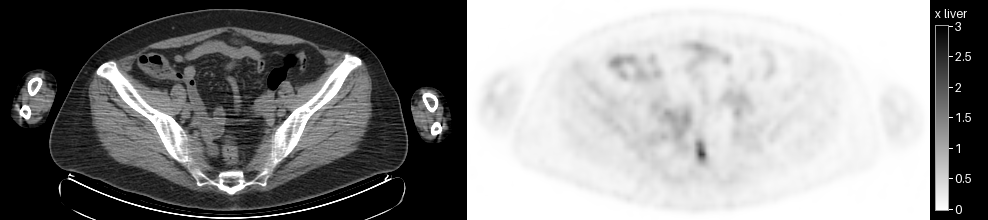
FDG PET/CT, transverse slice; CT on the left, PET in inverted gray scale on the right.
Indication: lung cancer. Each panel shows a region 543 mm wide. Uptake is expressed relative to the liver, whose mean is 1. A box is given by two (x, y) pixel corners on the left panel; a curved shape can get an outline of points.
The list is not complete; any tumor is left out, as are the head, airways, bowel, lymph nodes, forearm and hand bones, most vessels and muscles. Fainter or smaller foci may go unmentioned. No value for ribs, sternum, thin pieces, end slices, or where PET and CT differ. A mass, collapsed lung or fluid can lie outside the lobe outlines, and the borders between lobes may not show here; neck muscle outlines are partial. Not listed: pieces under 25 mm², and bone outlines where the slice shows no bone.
The slice passes through the pelvis.
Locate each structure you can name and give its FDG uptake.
Left iliac artery at (275, 100)-(279, 104). Right iliac artery: (184, 104)-(190, 108). Left iliac vein: (276, 107)-(284, 116). The right iliac vein is at (182, 109)-(189, 118). The left gluteus maximus is at outline (354, 129) (360, 132) (359, 140) (348, 152) (280, 184) (270, 183) (274, 174) (305, 151), mean uptake 0.2 times the liver's. Right gluteus maximus, outline (101, 133) (125, 139) (155, 153) (186, 172) (194, 181) (194, 187) (185, 187) (117, 159) (102, 145), mean uptake 0.3 times the liver's. Left gluteus medius, outline (361, 76) (369, 83) (368, 112) (365, 119) (361, 123) (303, 145) (314, 125) (350, 95), mean uptake 0.2 times the liver's. The right gluteus medius is at outline (93, 93) (102, 95) (128, 119) (149, 132) (161, 143) (163, 149) (155, 150) (125, 135) (100, 130) (95, 125) (91, 112) (90, 99), mean uptake 0.3 times the liver's. The left gluteus minimus is at outline (352, 71) (356, 72) (356, 77) (348, 93) (316, 119) (312, 119) (312, 115) (336, 93). Right gluteus minimus: outline (102, 82) (109, 85) (143, 116) (151, 128) (120, 109) (107, 95). Left iliopsoas, outline (334, 64) (338, 64) (335, 71) (304, 104) (290, 109) (279, 102) (278, 91) (283, 83) (289, 83) (297, 90) (315, 80), mean uptake 0.3 times the liver's. Right iliopsoas (132, 82)-(185, 115): mean uptake 0.4 times the liver's. The left ilium is at outline (346, 55) (357, 58) (360, 64) (346, 75) (335, 94) (309, 116) (292, 149) (275, 161) (273, 153) (276, 132) (295, 110) (322, 89), mean uptake 0.4 times the liver's. Right ilium, outline (108, 62) (115, 64) (118, 72) (143, 100) (177, 124) (183, 138) (186, 161) (174, 158) (154, 124) (130, 106) (107, 78) (97, 73), mean uptake 0.5 times the liver's. Sacrum, outline (271, 154) (275, 163) (265, 184) (250, 183) (233, 193) (212, 183) (197, 184) (188, 167) (190, 159) (192, 165) (212, 181) (221, 173) (241, 172) (242, 178) (251, 182) (263, 171), mean uptake 0.4 times the liver's.